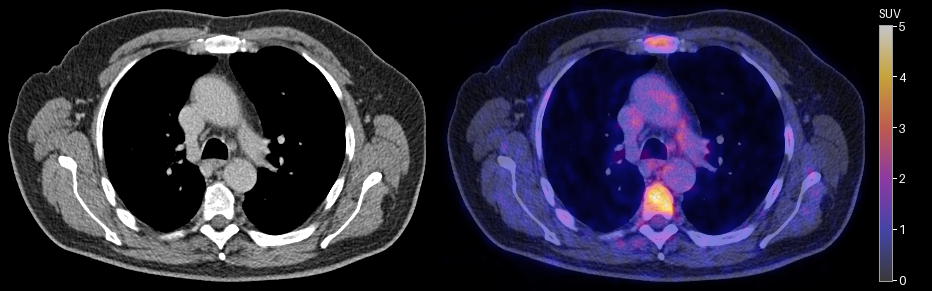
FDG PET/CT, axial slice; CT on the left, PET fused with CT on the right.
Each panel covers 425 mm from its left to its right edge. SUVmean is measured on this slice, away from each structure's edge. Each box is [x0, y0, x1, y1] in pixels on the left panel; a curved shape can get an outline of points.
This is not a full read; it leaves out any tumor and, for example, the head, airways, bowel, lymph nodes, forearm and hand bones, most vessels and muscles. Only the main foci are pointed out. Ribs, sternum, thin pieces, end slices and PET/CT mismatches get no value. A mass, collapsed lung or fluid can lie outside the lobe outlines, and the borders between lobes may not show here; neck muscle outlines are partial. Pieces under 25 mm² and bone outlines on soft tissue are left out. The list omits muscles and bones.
Thoracic level.
[{"structure": "left lower lobe", "location": "[244, 179, 313, 234]", "uptake": "SUVmean about 0.5"}, {"structure": "left upper lobe", "location": "[230, 47, 344, 206]", "uptake": "SUVmean about 0.4"}, {"structure": "right upper lobe", "location": "[103, 51, 215, 230]", "uptake": "SUVmean about 0.5"}, {"structure": "aorta", "location": "[194, 78, 239, 126] and [224, 158, 256, 192]", "uptake": "SUVmean about 1.5"}, {"structure": "pulmonary artery", "location": "[240, 130, 261, 161]"}]